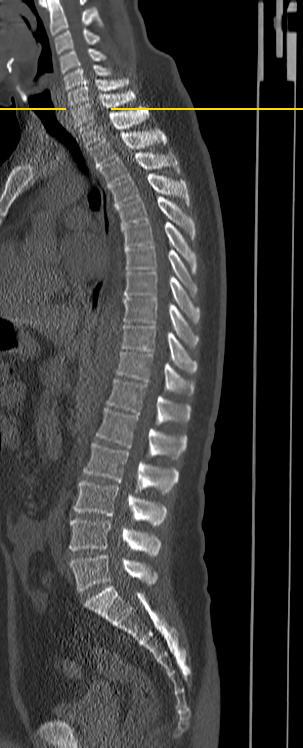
Sagittal CT along the spine; the yellow line, broken over the vertebra, marks the level of the next picture.
The slice is at C7.
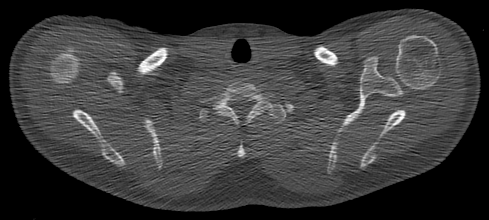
Axial CT, bone window.
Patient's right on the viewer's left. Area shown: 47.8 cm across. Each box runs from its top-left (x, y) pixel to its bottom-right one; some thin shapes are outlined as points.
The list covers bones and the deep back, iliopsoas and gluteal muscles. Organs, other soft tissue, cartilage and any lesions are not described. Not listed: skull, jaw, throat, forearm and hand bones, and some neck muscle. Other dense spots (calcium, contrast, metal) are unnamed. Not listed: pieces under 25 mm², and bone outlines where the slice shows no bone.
[{"structure": "C7 vertebra", "location": "(201, 81) to (267, 123)"}, {"structure": "part of T1", "location": "(261, 101) to (285, 121) and (200, 108) to (208, 120) and (237, 144) to (245, 157)"}, {"structure": "left 1st rib", "location": "(284, 103) to (293, 111)"}, {"structure": "left clavicle", "location": "(314, 45) to (338, 69)"}, {"structure": "right clavicle", "location": "(137, 47) to (168, 77)"}, {"structure": "left humerus", "location": "(394, 35) to (440, 90)"}, {"structure": "right humerus", "location": "(47, 42) to (83, 89)"}, {"structure": "left scapula", "location": "outline (371, 55) (378, 57) (377, 71) (385, 77) (394, 76) (405, 93) (379, 102) (376, 97) (368, 98) (360, 117) (352, 124) (342, 125) (359, 106) (360, 76) (365, 59) and outline (395, 109) (405, 109) (404, 118) (380, 140) (375, 158) (361, 167) (360, 156) (376, 138) (383, 119) and (328, 142) to (338, 169)"}, {"structure": "right scapula", "location": "outline (72, 108) (93, 117) (104, 137) (123, 157) (125, 166) (117, 165) (101, 152) (94, 136) (72, 116) and (83, 69) to (125, 98) and (144, 121) to (161, 166)"}, {"structure": "left deep back muscles (part)", "location": "(251, 119) to (285, 160)"}, {"structure": "right deep back muscles (part)", "location": "(201, 119) to (236, 157)"}]